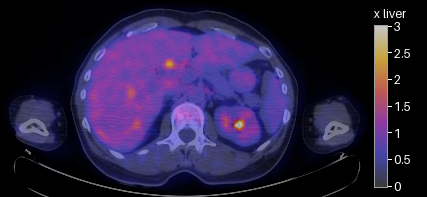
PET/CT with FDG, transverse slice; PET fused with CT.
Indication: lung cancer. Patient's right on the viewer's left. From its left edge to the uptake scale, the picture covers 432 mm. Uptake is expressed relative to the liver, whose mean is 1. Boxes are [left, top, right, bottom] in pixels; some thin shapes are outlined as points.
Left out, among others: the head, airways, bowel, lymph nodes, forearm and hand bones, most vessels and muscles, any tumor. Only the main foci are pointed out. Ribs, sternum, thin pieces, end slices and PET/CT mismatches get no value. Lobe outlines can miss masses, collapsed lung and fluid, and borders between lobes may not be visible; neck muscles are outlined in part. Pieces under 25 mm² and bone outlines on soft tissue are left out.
Abdominal level.
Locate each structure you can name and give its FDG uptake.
Outlined structures:
Left adrenal gland: [213, 95, 222, 99]
Left kidney: [214, 106, 259, 145]; mean uptake 1.0 times the liver's
Liver: [86, 29, 256, 151]; here 1.0 times the whole liver's mean
Pancreas: outline 190,70 209,70 217,73 226,80 234,94 231,96 222,94 202,74 186,78 186,73
Spleen: [259, 70, 282, 133]; mean uptake 0.7 times the liver's
Stomach: [228, 65, 254, 92]; mean uptake 0.9 times the liver's
Aorta: [189, 87, 204, 101]
Inferior vena cava: [164, 82, 184, 96]
Left deep back muscles: [192, 147, 245, 173]; mean uptake 0.3 times the liver's
Right deep back muscles: [128, 148, 181, 171]; mean uptake 0.3 times the liver's
Left psoas: [206, 118, 214, 136]
Right psoas: [162, 118, 167, 134]
Left humerus: [323, 121, 347, 139]; mean uptake 0.1 times the liver's
Right humerus: [20, 118, 47, 135]; mean uptake 0.2 times the liver's
Vertebra: [157, 103, 214, 151]; mean uptake 0.9 times the liver's
Right ribs: [94, 50, 104, 60] and [85, 71, 89, 80] and [81, 90, 84, 99] and [83, 118, 89, 131] and [110, 151, 122, 158] and [138, 151, 147, 154]
Left ribs: [260, 47, 271, 57] and [276, 68, 282, 77] and [282, 85, 286, 93] and [283, 110, 289, 122] and [258, 141, 269, 150]
Increased uptake in or close to the left kidney lies at [234, 120, 242, 129]; peak above 3 times the liver's mean, the top of the scale.